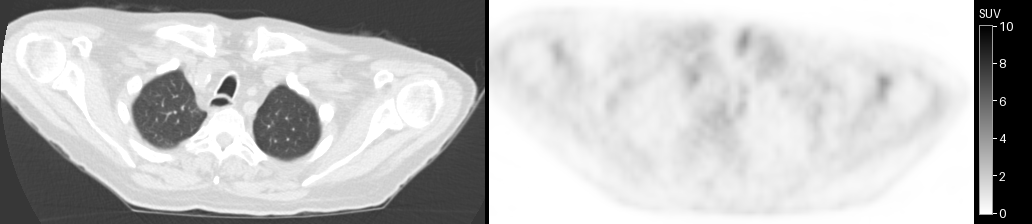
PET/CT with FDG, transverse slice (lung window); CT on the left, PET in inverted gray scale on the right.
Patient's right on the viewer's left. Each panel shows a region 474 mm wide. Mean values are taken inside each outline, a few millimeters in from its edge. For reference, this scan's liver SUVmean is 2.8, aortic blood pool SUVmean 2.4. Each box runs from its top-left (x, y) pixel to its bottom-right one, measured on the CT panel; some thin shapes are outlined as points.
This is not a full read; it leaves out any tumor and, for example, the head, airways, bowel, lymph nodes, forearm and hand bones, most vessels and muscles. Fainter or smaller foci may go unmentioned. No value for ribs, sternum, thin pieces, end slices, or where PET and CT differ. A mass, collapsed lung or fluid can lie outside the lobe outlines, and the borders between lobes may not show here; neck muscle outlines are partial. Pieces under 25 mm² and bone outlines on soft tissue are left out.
The slice passes through the thoracic inlet.
Outlined structures:
Left upper lobe: (254, 84) to (320, 160); SUVmean 0.6, well below the liver
Right upper lobe: (132, 69) to (207, 148); SUVmean 0.7, well below the liver
Left deep back muscles: (223, 157) to (256, 182); SUVmean 1.0
Right deep back muscles: (181, 152) to (214, 179); SUVmean 1.0
Left clavicle: (253, 28) to (305, 58); SUVmean 2.0
Right clavicle: (156, 25) to (214, 55); SUVmean 1.8
Left humerus: (395, 79) to (443, 127); SUVmean 0.7
Right humerus: (16, 33) to (66, 82); SUVmean 0.7
Left scapula: outline (387, 98) (394, 98) (402, 127) (385, 130) (348, 161) (304, 184) (309, 177) (320, 174) (361, 146) (375, 109) and (375, 71) to (392, 87); SUVmean 1.2
Right scapula: outline (67, 60) (79, 62) (84, 72) (84, 100) (90, 119) (127, 153) (133, 165) (92, 126) (65, 90) (53, 87) (53, 81) and (73, 37) to (90, 58); SUVmean 1.2
Vertebrae (parts of two levels): (208, 109) to (243, 134) and outline (211, 133) (221, 153) (237, 137) (240, 145) (247, 147) (257, 162) (251, 165) (236, 152) (224, 154) (220, 159) (210, 149) (199, 152) (189, 149); SUVmean 2.1
Right ribs: (157, 60) to (177, 72) and (127, 77) to (140, 92) and (118, 103) to (128, 122) and (191, 127) to (207, 140) and (131, 141) to (170, 160)
Left ribs: (288, 75) to (308, 96) and (320, 106) to (333, 122) and (242, 132) to (266, 159) and (309, 137) to (331, 160)